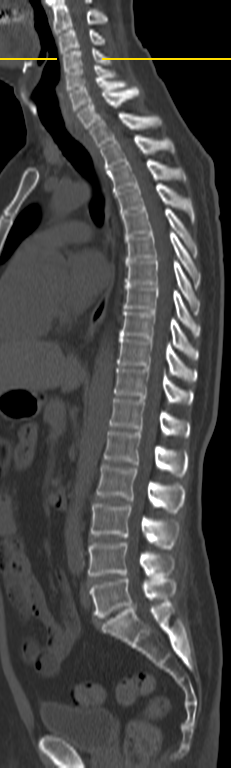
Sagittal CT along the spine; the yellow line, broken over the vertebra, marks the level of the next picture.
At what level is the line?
The line crosses the C4 vertebral body.
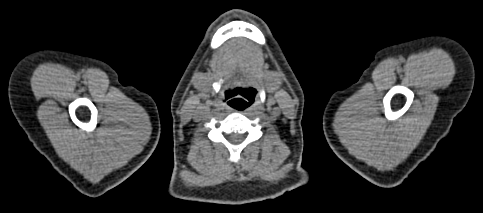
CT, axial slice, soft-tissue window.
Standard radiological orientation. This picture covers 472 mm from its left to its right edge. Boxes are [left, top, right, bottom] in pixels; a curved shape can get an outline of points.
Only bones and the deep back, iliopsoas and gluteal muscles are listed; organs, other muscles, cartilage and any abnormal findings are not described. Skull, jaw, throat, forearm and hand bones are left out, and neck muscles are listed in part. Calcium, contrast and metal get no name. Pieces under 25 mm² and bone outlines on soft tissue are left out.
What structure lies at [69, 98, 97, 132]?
Right humerus.
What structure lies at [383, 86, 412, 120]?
Left humerus.
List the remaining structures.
C4: [206, 114, 261, 160]